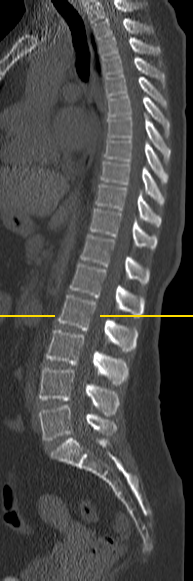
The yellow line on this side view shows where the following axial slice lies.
The line crosses the L2 vertebral body.
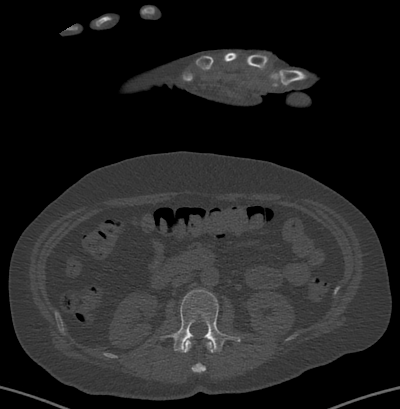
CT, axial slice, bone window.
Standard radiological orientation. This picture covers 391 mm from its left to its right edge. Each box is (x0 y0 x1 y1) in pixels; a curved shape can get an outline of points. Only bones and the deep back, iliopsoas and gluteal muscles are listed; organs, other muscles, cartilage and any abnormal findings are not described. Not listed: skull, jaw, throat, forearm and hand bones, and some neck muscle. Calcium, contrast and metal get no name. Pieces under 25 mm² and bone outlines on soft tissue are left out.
[{"structure": "part of L1", "location": "(192 363 205 371) and (184 340 191 351) and (206 341 213 351)"}, {"structure": "L2 vertebra", "location": "outline 197,289 208,290 216,296 219,306 216,328 239,340 226,339 217,351 214,343 204,337 209,327 203,320 190,324 188,331 193,336 183,341 182,349 174,349 173,337 161,337 181,328 181,301 186,293"}, {"structure": "left 12th rib", "location": "(286 333 297 340)"}, {"structure": "right 11th rib", "location": "(55 310 63 331)"}, {"structure": "right 12th rib", "location": "(103 352 117 357)"}, {"structure": "left deep back muscles", "location": "(209 343 266 377)"}, {"structure": "right deep back muscles", "location": "(126 346 191 382)"}, {"structure": "left psoas", "location": "(221 298 233 328)"}, {"structure": "right psoas", "location": "(164 301 176 331)"}]